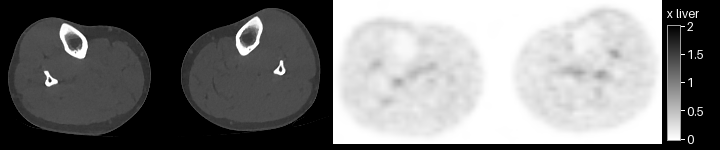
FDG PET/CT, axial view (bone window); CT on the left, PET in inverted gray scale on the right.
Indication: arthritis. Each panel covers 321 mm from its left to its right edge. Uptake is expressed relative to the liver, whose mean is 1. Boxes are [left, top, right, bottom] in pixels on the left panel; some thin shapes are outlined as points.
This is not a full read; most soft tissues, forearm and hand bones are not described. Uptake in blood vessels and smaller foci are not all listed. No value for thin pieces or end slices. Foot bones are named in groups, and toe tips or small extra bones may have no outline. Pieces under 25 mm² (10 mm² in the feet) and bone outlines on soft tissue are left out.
Lower legs.
[{"structure": "left fibula", "location": "[274, 60, 285, 74]"}, {"structure": "right fibula", "location": "[43, 69, 58, 87]"}, {"structure": "left tibia", "location": "[235, 15, 264, 56]", "uptake": "mean uptake 0.1 times the liver's"}, {"structure": "right tibia", "location": "[59, 23, 87, 59]", "uptake": "mean uptake 0.1 times the liver's"}]